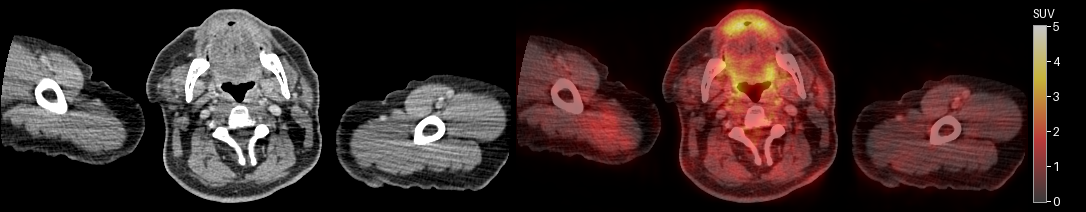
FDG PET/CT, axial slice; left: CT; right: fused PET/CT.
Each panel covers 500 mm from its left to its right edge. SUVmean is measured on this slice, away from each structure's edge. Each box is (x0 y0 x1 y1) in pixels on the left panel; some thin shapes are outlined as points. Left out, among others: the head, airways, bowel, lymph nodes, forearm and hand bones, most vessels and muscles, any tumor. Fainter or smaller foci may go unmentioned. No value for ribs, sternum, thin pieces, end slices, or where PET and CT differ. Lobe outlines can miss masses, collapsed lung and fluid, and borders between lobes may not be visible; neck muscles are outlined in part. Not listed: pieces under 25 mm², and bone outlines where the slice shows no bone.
Level of the upper cervical spine.
Left humerus, (413 116 444 145), SUVmean 0.9. The right humerus is at (36 79 67 114), SUVmean 0.8. The cervical vertebrae (parts of two levels) are at (229 107 248 126) and (215 124 243 163) and (257 125 268 131) and (248 129 267 164).
There is a focus of increased uptake at the level of the upper neck, over 4 cm in front of the spine (peak SUV 4.1 in this picture), at (214 21 229 29). There is a focus of increased uptake at the level of the upper neck, over 4 cm in front of the spine, near the midline (peak SUV 4.1 in this picture), at (240 21 247 27). A focus of increased uptake lies at the level of the upper neck, left of the midline, in front of the spine, at (253 70 256 78); peak SUV 3.8 in this picture.